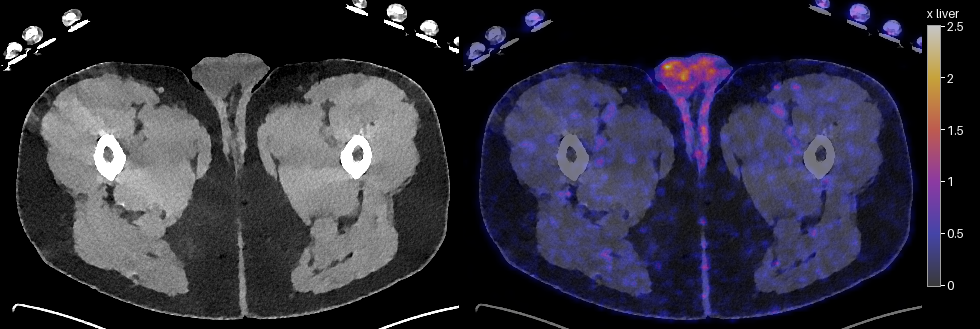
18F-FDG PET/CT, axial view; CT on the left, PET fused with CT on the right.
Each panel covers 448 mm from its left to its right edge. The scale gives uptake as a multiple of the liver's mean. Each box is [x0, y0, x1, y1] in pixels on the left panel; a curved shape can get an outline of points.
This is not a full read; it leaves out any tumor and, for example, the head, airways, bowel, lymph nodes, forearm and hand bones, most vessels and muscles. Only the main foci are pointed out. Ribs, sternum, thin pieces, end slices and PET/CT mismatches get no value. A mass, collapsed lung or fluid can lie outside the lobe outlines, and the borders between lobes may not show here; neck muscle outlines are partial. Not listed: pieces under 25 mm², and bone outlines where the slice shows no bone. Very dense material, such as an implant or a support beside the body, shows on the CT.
Level of the upper thighs, below the pelvic bones.
Left gluteus maximus [298, 201, 391, 289]: mean uptake 0.2 times the liver's. Right gluteus maximus [78, 201, 183, 289]: mean uptake 0.2 times the liver's. The left femur is at [342, 134, 371, 179], mean uptake 0.1 times the liver's. Right femur, [93, 132, 126, 180], mean uptake 0.1 times the liver's.